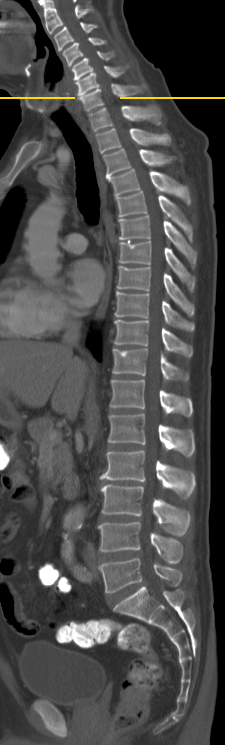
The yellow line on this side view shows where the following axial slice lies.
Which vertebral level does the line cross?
The slice is at C7.
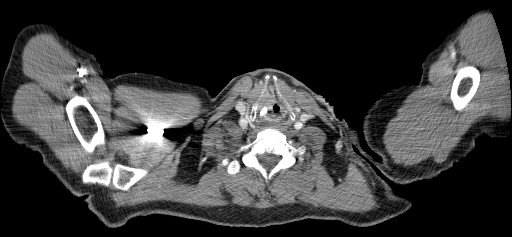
Axial CT, soft-tissue window.
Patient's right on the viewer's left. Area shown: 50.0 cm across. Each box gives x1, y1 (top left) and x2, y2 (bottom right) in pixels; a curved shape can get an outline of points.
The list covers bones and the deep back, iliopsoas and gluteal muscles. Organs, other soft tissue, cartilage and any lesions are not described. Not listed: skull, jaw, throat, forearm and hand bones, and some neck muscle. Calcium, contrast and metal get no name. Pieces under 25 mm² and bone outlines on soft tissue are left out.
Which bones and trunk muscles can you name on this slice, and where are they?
Structures:
- C7 vertebra: outline 263,131 277,131 289,145 303,147 303,152 293,156 291,166 269,175 284,158 282,153 252,152 251,147 241,149 and x1=243 y1=157 x2=265 y2=175
- Part of T1: x1=228 y1=160 x2=239 y2=173
- Right 1st rib: x1=223 y1=159 x2=227 y2=164
- Right clavicle: x1=112 y1=165 x2=146 y2=188
- Left humerus: x1=451 y1=65 x2=479 y2=109
- Right humerus: x1=66 y1=95 x2=103 y2=152
- Right scapula: x1=83 y1=160 x2=112 y2=184
- Left deep back muscles: x1=272 y1=171 x2=302 y2=201
- Right deep back muscles: x1=231 y1=170 x2=260 y2=198